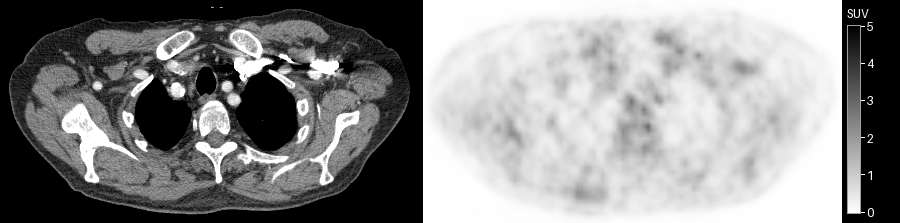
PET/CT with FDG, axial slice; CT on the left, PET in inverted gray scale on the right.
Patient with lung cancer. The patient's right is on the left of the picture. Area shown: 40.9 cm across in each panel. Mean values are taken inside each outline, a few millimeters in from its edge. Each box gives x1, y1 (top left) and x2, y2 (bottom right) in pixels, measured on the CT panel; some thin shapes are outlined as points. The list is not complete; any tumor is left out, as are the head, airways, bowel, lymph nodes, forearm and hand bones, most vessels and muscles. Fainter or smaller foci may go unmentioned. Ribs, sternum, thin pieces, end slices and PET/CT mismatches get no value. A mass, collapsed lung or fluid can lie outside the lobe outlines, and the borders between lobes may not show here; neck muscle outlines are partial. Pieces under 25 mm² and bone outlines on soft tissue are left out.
Lower neck and top of the chest.
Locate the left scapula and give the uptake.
Outline 355,111 358,120 342,130 328,158 330,181 321,183 321,165 318,162 311,164 303,158 293,168 281,171 302,154 320,155 333,138 337,116; SUVmean about 1.3.
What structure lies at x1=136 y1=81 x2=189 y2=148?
Right upper lobe, SUVmean about 0.5.
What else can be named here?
Right scapula: outline 77,104 85,107 90,118 116,147 96,149 92,164 97,181 85,178 80,136 65,131 62,126 63,116; SUVmean about 1.4
Vertebrae (parts of three levels): x1=202 y1=101 x2=221 y2=109 and x1=199 y1=109 x2=229 y2=136 and outline 199,141 213,149 225,143 235,144 235,148 224,154 218,164 220,182 216,182 213,161 196,148 and x1=239 y1=154 x2=249 y2=163; SUVmean about 1.8
Left ribs: x1=269 y1=70 x2=294 y2=88 and x1=296 y1=100 x2=306 y2=114 and x1=298 y1=126 x2=308 y2=142 and x1=246 y1=147 x2=286 y2=162
Right deep back muscles: x1=180 y1=153 x2=212 y2=179; SUVmean about 0.8
Left deep back muscles: x1=222 y1=156 x2=247 y2=177; SUVmean about 0.9
Right clavicle: x1=156 y1=32 x2=192 y2=59; SUVmean about 1.6
Left upper lobe: x1=236 y1=72 x2=295 y2=149; SUVmean about 0.4
Left clavicle: x1=231 y1=30 x2=262 y2=57; SUVmean about 1.8
Right ribs: x1=132 y1=75 x2=152 y2=96 and x1=124 y1=112 x2=132 y2=126 and x1=136 y1=141 x2=146 y2=151